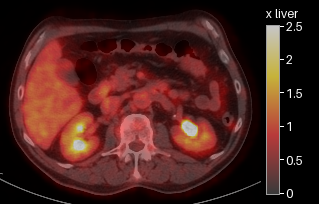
[18F]FDG PET/CT, axial slice; PET fused with CT.
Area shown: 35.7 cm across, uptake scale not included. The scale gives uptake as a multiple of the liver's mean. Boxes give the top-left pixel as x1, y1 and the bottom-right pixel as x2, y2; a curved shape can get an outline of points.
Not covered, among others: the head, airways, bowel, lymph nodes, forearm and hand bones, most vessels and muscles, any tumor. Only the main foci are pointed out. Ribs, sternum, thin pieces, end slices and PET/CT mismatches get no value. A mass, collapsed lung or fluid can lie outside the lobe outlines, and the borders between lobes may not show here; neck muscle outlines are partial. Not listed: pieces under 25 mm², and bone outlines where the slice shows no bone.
The slice passes through the abdomen.
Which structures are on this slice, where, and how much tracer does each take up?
| Structure | Location | Uptake |
|---|---|---|
| gallbladder | x1=55 y1=59 x2=77 y2=84 | about 0.6 x liver |
| left kidney | x1=170 y1=117 x2=216 y2=150 | about 1.2 x liver |
| right kidney | x1=60 y1=111 x2=98 y2=160 | about 1.7 x liver |
| liver | x1=24 y1=39 x2=81 y2=149 | mean uptake on this slice 1.1 times the whole liver's mean |
| pancreas | x1=105 y1=65 x2=131 y2=90 | about 0.6 x liver |
| aorta | x1=133 y1=88 x2=151 y2=107 | about 0.8 x liver |
| IVC | x1=100 y1=96 x2=119 y2=113 | about 0.9 x liver |
| left paraspinal muscles | x1=141 y1=156 x2=202 y2=182 | about 0.3 x liver |
| right paraspinal muscles | x1=73 y1=158 x2=131 y2=183 | about 0.3 x liver |
| left psoas muscle | x1=155 y1=124 x2=169 y2=146 | about 0.3 x liver |
| right psoas muscle | x1=106 y1=126 x2=115 y2=147 | - |
| vertebrae (parts of two levels) | outline 133,114 140,114 148,119 151,142 164,153 156,152 148,157 144,152 140,152 137,155 136,174 135,155 132,152 127,152 122,157 116,153 102,154 120,144 121,125 126,117 and x1=141 y1=154 x2=146 y2=158 | about 0.7 x liver |
| right ribs | x1=18 y1=85 x2=22 y2=99 and x1=24 y1=133 x2=32 y2=145 and x1=57 y1=163 x2=71 y2=167 | - |
| left ribs | x1=220 y1=50 x2=228 y2=62 and x1=234 y1=80 x2=240 y2=92 and x1=235 y1=119 x2=241 y2=130 and x1=211 y1=152 x2=223 y2=158 | - |
On PET there is increased uptake at x1=182 y1=121 x2=196 y2=135, in or next to the left kidney (peak above the display maximum of 2.5 x liver). On PET there is increased uptake at x1=73 y1=140 x2=85 y2=150 and x1=77 y1=125 x2=82 y2=131, in or next to the right kidney (brightest of these: peak above the display maximum of 2.5 x liver).